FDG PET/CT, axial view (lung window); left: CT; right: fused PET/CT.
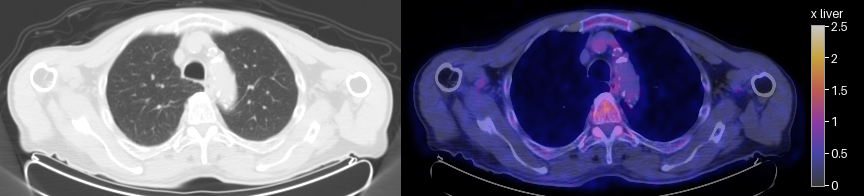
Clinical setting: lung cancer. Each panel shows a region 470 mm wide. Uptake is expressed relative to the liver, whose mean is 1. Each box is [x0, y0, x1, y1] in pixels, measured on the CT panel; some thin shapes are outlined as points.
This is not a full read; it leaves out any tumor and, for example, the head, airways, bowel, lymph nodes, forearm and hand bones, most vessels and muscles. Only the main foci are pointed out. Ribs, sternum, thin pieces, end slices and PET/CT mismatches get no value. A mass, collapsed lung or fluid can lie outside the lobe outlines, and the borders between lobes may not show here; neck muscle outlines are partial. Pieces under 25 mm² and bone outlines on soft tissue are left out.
The slice passes through the chest.
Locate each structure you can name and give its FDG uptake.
Structures:
Upper lobe of the left lung: [211, 27, 297, 141]; about 0.2 x liver
Upper lobe of the right lung: [106, 32, 204, 146]; about 0.3 x liver
Aorta: [211, 63, 233, 100]
Left paraspinal muscles: [208, 142, 232, 160]; about 0.3 x liver
Right paraspinal muscles: [175, 144, 199, 162]; about 0.3 x liver
Left humerus: [346, 72, 370, 96]; about 0.2 x liver
Right humerus: [30, 63, 56, 91]; about 0.2 x liver
Left scapula: outline 314,121 319,124 319,128 312,141 308,140 290,152 281,163 258,169 260,164 270,164 283,158 289,147 305,136
Right scapula: outline 81,117 86,120 119,162 128,167 140,167 141,171 124,169 110,157 106,148 94,135 79,130 73,121
Sternum: [173, 13, 225, 30]
Vertebrae (parts of three levels): [195, 94, 203, 96] and [188, 97, 215, 123] and [205, 126, 232, 146] and [175, 128, 202, 151] and [198, 139, 208, 163]; about 1.1 x liver
Right ribs: [120, 31, 135, 50] and [99, 75, 105, 95] and [103, 110, 112, 128] and outline 182,123 185,123 184,134 176,144 144,158 133,155 122,145 124,140 154,150 171,141 181,129
Left ribs: [268, 34, 285, 53] and [296, 76, 304, 91] and [293, 107, 303, 122] and outline 218,123 230,133 246,141 264,142 276,138 278,143 281,142 276,147 263,152 256,151 238,144 223,133